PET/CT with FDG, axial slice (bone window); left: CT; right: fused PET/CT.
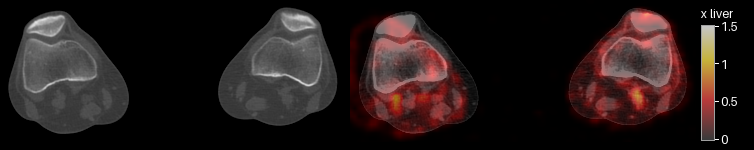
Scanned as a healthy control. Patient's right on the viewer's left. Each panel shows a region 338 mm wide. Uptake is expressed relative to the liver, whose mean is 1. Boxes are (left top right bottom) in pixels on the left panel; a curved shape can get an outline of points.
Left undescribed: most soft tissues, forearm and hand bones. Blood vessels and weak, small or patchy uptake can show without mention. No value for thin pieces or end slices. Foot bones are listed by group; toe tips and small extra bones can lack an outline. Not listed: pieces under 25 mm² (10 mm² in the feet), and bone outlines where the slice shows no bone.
Level of the knees.
Structures:
- Left femur: (251 34 321 87); mean uptake 0.1 times the liver's
- Right femur: (22 38 96 93); mean uptake 0.2 times the liver's
- Left patella: (280 12 316 32); mean uptake 0.3 times the liver's
- Right patella: (27 15 65 37); mean uptake 0.2 times the liver's
There is a focus of increased uptake in the right knee region, next to the right femur (peak uptake 0.9 times the liver's mean), at (44 95 48 102). A blood vessel, other physiologic uptake, inflammation or a lesion can look like this.